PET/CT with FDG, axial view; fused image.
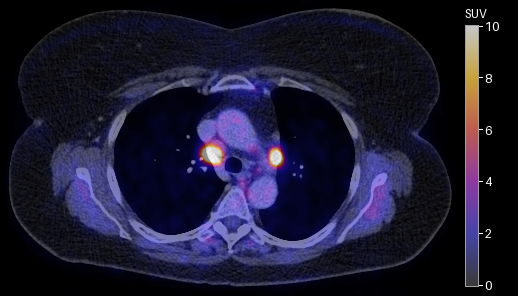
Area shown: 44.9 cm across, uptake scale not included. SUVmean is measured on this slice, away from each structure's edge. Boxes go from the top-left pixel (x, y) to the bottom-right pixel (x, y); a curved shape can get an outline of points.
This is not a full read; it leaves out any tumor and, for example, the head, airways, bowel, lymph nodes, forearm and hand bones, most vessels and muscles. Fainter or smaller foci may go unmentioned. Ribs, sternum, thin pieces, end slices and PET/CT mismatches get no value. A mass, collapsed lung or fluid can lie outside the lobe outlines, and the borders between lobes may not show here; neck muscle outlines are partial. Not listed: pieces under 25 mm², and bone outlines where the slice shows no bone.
Chest.
Outlined structures:
- Left lower lobe: (260, 201) to (330, 239); SUVmean 0.8
- Right lower lobe: (156, 215) to (204, 232)
- Left upper lobe: (273, 89) to (353, 214); SUVmean 0.5
- Right upper lobe: (116, 89) to (224, 229); SUVmean 0.6
- Aorta: (217, 110) to (256, 151) and (248, 176) to (278, 208); SUVmean 2.4
- Left deep back muscles: (236, 238) to (267, 255); SUVmean 1.7
- Right deep back muscles: (193, 236) to (226, 255); SUVmean 2.0
- Left scapula: outline (382, 173) (386, 175) (385, 180) (373, 189) (369, 205) (346, 231) (342, 240) (338, 241) (345, 228) (369, 201) (371, 184) (374, 178)
- Right scapula: outline (78, 168) (85, 168) (88, 171) (94, 196) (118, 221) (129, 237) (120, 234) (116, 222) (103, 211) (92, 197) (89, 184) (77, 174)
- Sternum: (210, 76) to (253, 92)
- Vertebrae (parts of two levels): (216, 189) to (249, 219) and (214, 223) to (226, 231) and (239, 224) to (249, 231) and (214, 227) to (249, 248) and (199, 230) to (212, 240) and (253, 235) to (262, 243); SUVmean 2.2
- Right ribs: (154, 79) to (187, 94) and (108, 112) to (124, 143) and (108, 167) to (121, 203) and outline (212, 213) (215, 214) (212, 223) (198, 236) (172, 242) (154, 242) (137, 231) (131, 223) (135, 221) (162, 235) (179, 235) (205, 224)
- Left ribs: (280, 78) to (312, 91) and (342, 112) to (356, 138) and (350, 166) to (358, 198) and outline (253, 223) (266, 233) (287, 241) (306, 240) (335, 223) (321, 239) (307, 246) (284, 246) (268, 242) (253, 229)
Focal uptake in the chest, right of the midline, next to the right upper lobe, at (199, 141) to (224, 165): peak above SUV 10, the top of the scale. A focus of increased uptake lies in the chest, left of the midline, next to the left upper lobe, at (269, 147) to (284, 167); peak above SUV 10, the top of the scale.